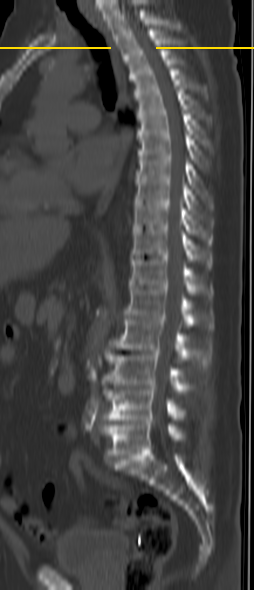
Sagittal CT along the spine; the yellow line, broken over the vertebra, marks the level of the next picture.
The line crosses the T2 vertebral body.
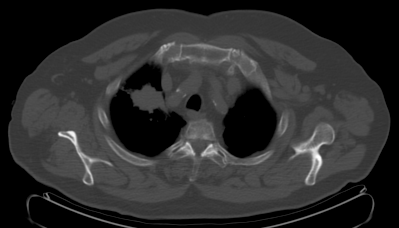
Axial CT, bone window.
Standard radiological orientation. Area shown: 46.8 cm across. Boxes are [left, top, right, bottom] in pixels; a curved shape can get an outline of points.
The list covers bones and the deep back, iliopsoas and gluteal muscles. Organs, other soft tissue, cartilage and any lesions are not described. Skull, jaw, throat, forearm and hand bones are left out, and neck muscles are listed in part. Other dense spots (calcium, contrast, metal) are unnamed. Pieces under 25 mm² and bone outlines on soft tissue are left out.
| Structure | Location |
|---|---|
| T2 vertebra | [185, 120, 214, 140] |
| part of T3 | [202, 144, 225, 167] and [170, 142, 194, 159] |
| left 1st rib | outline 255,65 259,67 263,75 269,91 269,98 257,84 245,76 253,71 252,68 |
| left 2nd rib | [277, 115, 287, 135] |
| left 3rd rib | outline 214,143 219,144 230,155 238,159 255,158 268,151 271,153 255,164 233,164 215,149 |
| right 2nd rib | [106, 79, 119, 95] |
| right 3rd rib | [98, 109, 108, 127] and [167, 140, 181, 155] |
| right 4th rib | outline 108,139 127,153 151,161 152,164 135,164 122,158 109,144 |
| sternum | [178, 43, 231, 64] |
| left clavicle | [228, 65, 234, 73] |
| left scapula | [292, 123, 334, 184] |
| right scapula | outline 67,130 76,133 85,153 110,163 98,161 91,166 93,182 90,185 83,181 85,169 73,144 58,134 |
| left deep back muscles | [200, 161, 228, 182] |
| right deep back muscles | [162, 158, 191, 182] |